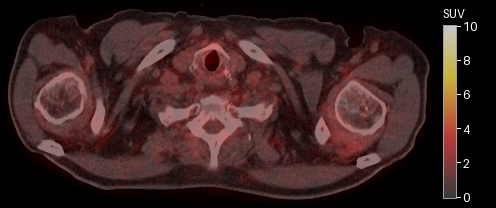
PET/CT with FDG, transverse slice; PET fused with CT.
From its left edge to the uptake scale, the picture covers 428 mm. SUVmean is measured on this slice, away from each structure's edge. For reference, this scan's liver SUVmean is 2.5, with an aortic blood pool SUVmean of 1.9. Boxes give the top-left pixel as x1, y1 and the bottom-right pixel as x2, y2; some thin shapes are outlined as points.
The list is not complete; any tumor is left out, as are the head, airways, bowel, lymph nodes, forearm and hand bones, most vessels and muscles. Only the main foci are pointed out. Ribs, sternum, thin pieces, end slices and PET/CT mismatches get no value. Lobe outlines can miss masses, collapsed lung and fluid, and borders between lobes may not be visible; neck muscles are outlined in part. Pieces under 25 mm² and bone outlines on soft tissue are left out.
Lower neck and top of the chest.
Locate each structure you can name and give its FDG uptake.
Left lobe of the thyroid at x1=231 y1=57 x2=236 y2=70. Left paraspinal muscles, x1=221 y1=135 x2=247 y2=163, mean SUV 1.0. The right paraspinal muscles are at x1=176 y1=135 x2=207 y2=160, mean SUV 1.5. Left clavicle x1=239 y1=41 x2=272 y2=64: mean SUV 0.9. Right clavicle, outline 168,40 175,41 174,47 137,73 142,60 156,46, mean SUV 0.8. The left humerus is at x1=335 y1=81 x2=385 y2=135, mean SUV 1.2. Right humerus x1=35 y1=71 x2=86 y2=124: mean SUV 1.1. The left scapula is at x1=314 y1=118 x2=350 y2=146 and x1=357 y1=153 x2=379 y2=167, mean SUV 1.1. Right scapula, x1=90 y1=100 x2=104 y2=136 and x1=39 y1=140 x2=63 y2=155, mean SUV 1.2. Vertebrae (parts of two levels) x1=201 y1=95 x2=227 y2=103 and outline 221,107 231,118 240,119 243,125 237,126 221,141 213,166 210,144 185,126 202,109: mean SUV 1.6. The right rib is at x1=159 y1=105 x2=196 y2=125. The left rib is at x1=236 y1=104 x2=272 y2=120.